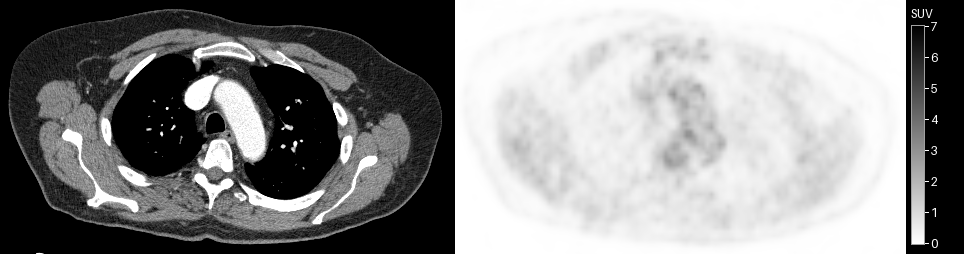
18F-FDG PET/CT, axial view; CT on the left, PET in inverted gray scale on the right.
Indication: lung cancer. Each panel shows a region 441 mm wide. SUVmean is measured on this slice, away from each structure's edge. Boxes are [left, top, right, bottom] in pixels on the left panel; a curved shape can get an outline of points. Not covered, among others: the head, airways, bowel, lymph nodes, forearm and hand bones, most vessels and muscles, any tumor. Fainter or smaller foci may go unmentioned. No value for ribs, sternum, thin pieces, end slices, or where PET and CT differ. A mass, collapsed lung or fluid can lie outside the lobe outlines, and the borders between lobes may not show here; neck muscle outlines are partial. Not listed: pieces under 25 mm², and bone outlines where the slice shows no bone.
The slice passes through the chest.
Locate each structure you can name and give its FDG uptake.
[{"structure": "left lower lobe", "location": "[245, 162, 320, 198]", "uptake": "SUVmean 0.4"}, {"structure": "left upper lobe", "location": "[250, 64, 340, 178]", "uptake": "SUVmean 0.6"}, {"structure": "right upper lobe", "location": "[111, 55, 212, 175]", "uptake": "SUVmean 0.5"}, {"structure": "aorta", "location": "[216, 81, 264, 161]", "uptake": "SUVmean 1.6"}, {"structure": "left deep back muscles", "location": "[216, 193, 249, 218]", "uptake": "SUVmean 0.7"}, {"structure": "right deep back muscles", "location": "[172, 184, 204, 212]", "uptake": "SUVmean 0.6"}, {"structure": "left scapula", "location": "outline 367,156 375,156 376,161 372,165 364,167 359,172 352,191 337,205 327,211 320,222 315,223 314,220 319,214 331,208 349,191 360,161"}, {"structure": "right scapula", "location": "outline 66,130 81,136 82,163 99,187 109,195 135,201 135,210 115,201 105,201 96,206 88,203 95,193 95,186 80,164 77,147 63,138", "uptake": "SUVmean 1.1"}, {"structure": "sternum", "location": "[200, 41, 254, 61]"}, {"structure": "vertebrae (parts of two levels)", "location": "[202, 141, 232, 171] and outline 196,175 204,179 207,184 215,187 220,187 222,184 229,184 230,182 232,184 221,189 215,195 210,208 210,198 207,190 196,181 and [221, 179, 231, 183] and [235, 192, 246, 200]", "uptake": "SUVmean 2.2"}, {"structure": "right ribs", "location": "[125, 53, 155, 81] and [102, 118, 109, 143] and [118, 165, 144, 184]"}, {"structure": "left ribs", "location": "[280, 56, 301, 71] and [333, 102, 346, 123] and [342, 136, 351, 161] and outline 242,185 278,201 292,201 319,190 323,192 303,208 281,211 252,203"}]